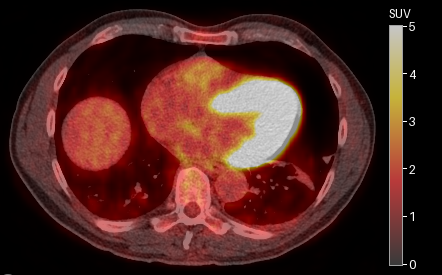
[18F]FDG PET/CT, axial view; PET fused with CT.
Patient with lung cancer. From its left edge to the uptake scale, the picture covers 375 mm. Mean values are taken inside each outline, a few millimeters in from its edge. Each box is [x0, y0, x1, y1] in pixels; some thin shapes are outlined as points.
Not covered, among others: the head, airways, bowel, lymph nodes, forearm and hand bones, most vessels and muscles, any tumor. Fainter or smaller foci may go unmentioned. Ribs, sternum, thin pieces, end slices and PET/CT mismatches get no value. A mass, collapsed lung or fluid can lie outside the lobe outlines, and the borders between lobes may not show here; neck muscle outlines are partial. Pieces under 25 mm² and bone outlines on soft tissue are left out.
Lower chest and upper abdomen.
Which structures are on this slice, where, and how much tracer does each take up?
The liver is at [63, 99, 128, 168], SUVmean 2.1. The left lower lobe is at [276, 134, 335, 155]. Right lower lobe, [55, 111, 178, 219], SUVmean 1.0, below the liver. The right middle lobe is at [57, 35, 196, 118], SUVmean 0.4, well below the liver. The left upper lobe is at outline 255,42 282,43 318,63 336,100 335,147 315,133 288,142 297,122 306,116 299,92 290,82 271,74 235,67 206,51 209,45 241,46, SUVmean 0.2, well below the liver. The myocardium is at outline 264,75 278,77 295,88 301,102 299,118 286,141 274,152 257,161 239,161 233,153 261,148 281,132 291,111 287,93 278,86 264,85 236,104 209,105, above SUV 5, the top of the scale. The left atrium is at [175, 125, 230, 156], SUVmean 2.0, similar to the liver. Right atrium [140, 72, 194, 138]: SUVmean 1.8, similar to the liver. Left ventricle [202, 86, 290, 151]: above SUV 5, the top of the scale. The right ventricle is at [182, 59, 261, 108], SUVmean 2.4, similar to the liver. Aorta, [215, 169, 248, 201], SUVmean 1.7, below the liver. Left deep back muscles [192, 228, 247, 253]: SUVmean 0.7. Right deep back muscles, [132, 228, 182, 248], SUVmean 0.7. Sternum: [179, 28, 229, 44]. Vertebrae (parts of two levels), [154, 168, 225, 233] and [183, 231, 191, 247], SUVmean 2.0. Right ribs: [91, 28, 111, 44] and [54, 69, 65, 90] and [48, 111, 54, 136] and [52, 160, 70, 196] and [150, 217, 156, 223] and [98, 222, 133, 231]. The left ribs are at [292, 40, 307, 53] and [329, 77, 339, 98] and [337, 119, 345, 145] and [314, 172, 333, 207] and [211, 206, 218, 215] and [225, 220, 270, 238].